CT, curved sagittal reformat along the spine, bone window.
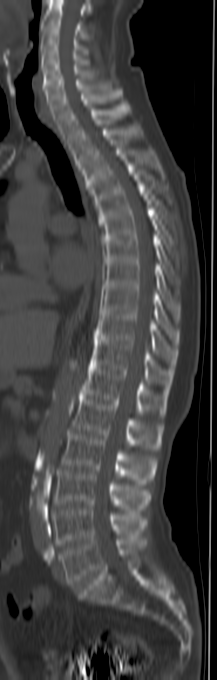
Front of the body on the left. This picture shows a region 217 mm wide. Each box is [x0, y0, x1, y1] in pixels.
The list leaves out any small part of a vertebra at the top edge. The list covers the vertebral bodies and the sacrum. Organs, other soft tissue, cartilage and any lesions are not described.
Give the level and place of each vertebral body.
Vertebral bodies, top to bottom:
- C2: [41, 0, 62, 29] (only partly shown)
- C3: [41, 30, 59, 49]
- C4: [41, 50, 58, 65]
- C5: [43, 69, 60, 84]
- C6: [45, 84, 65, 99]
- C7: [52, 103, 70, 119]
- T1: [61, 120, 81, 140]
- T2: [72, 139, 94, 159]
- T3: [82, 158, 106, 181]
- T4: [90, 175, 119, 199]
- T5: [96, 193, 127, 219]
- T6: [104, 215, 135, 239]
- T7: [107, 239, 137, 259]
- T8: [106, 264, 139, 284]
- T9: [101, 290, 137, 314]
- T10: [97, 313, 134, 339]
- T11: [93, 340, 128, 369]
- T12: [83, 370, 121, 399]
- L1: [75, 400, 115, 434]
- L2: [62, 435, 103, 464]
- L3: [55, 470, 95, 504]
- L4: [53, 510, 94, 544]
- L5: [62, 545, 103, 580]
- Sacrum and coccyx: [79, 560, 191, 654]